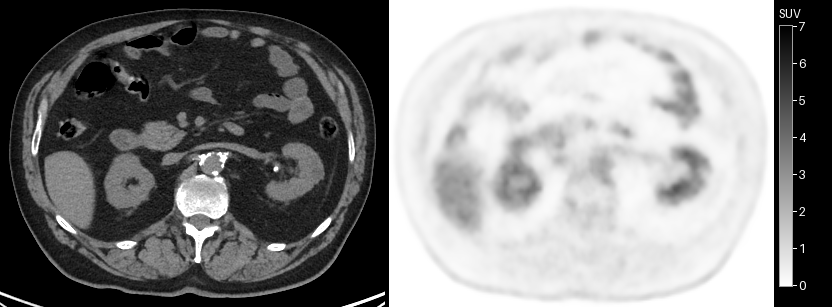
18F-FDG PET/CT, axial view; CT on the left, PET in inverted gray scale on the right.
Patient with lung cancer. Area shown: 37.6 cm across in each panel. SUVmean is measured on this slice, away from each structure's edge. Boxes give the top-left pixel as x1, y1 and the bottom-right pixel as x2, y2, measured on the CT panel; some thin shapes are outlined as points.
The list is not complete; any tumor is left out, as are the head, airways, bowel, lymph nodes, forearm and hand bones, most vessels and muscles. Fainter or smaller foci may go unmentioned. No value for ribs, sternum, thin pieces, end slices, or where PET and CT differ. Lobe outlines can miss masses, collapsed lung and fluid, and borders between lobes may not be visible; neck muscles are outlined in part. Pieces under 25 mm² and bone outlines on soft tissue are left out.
Abdomen.
| Structure | Location | Uptake |
|---|---|---|
| left kidney | x1=265 y1=143 x2=324 y2=200 | mean SUV 3.1 |
| right kidney | x1=103 y1=153 x2=153 y2=208 | mean SUV 3.0 |
| liver | x1=45 y1=152 x2=93 y2=228 | mean SUV 2.4 |
| pancreas | x1=145 y1=121 x2=184 y2=149 | mean SUV 1.9 |
| aorta | x1=199 y1=152 x2=224 y2=172 | mean SUV 2.2 |
| IVC | x1=164 y1=152 x2=181 y2=163 | - |
| left paraspinal muscles | x1=204 y1=237 x2=278 y2=278 | mean SUV 0.7 |
| right paraspinal muscles | x1=110 y1=238 x2=191 y2=276 | mean SUV 0.7 |
| vertebra | x1=177 y1=190 x2=226 y2=218 and outline 186,224 198,231 207,228 215,229 202,241 199,261 195,260 195,239 186,232 | mean SUV 1.2 |
| right ribs | x1=31 y1=121 x2=40 y2=155 and x1=57 y1=216 x2=74 y2=233 and x1=117 y1=242 x2=134 y2=248 | - |
| left ribs | x1=349 y1=135 x2=354 y2=160 and x1=313 y1=219 x2=330 y2=236 and x1=268 y1=244 x2=284 y2=250 | - |
Increased uptake in or close to the left kidney lies at x1=280 y1=185 x2=294 y2=194; SUV up to 4.7 here.